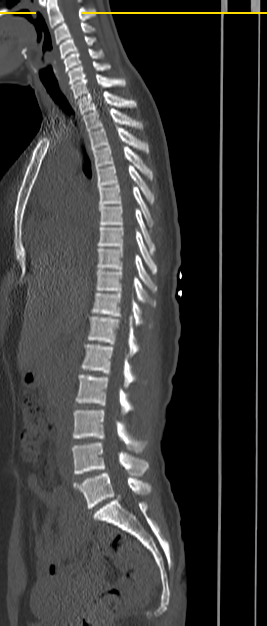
Sagittal CT along the spine; the yellow line, broken over the vertebra, marks the level of the next picture.
The line runs through the body of C2.
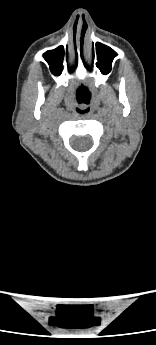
CT, axial slice, soft-tissue window.
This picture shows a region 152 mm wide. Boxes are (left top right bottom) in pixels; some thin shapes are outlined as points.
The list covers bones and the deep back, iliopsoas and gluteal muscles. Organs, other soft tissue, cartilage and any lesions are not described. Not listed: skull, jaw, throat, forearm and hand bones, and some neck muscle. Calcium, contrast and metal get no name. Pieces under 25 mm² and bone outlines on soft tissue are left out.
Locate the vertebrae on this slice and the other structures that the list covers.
The C2 vertebra is at (59 120 102 169).